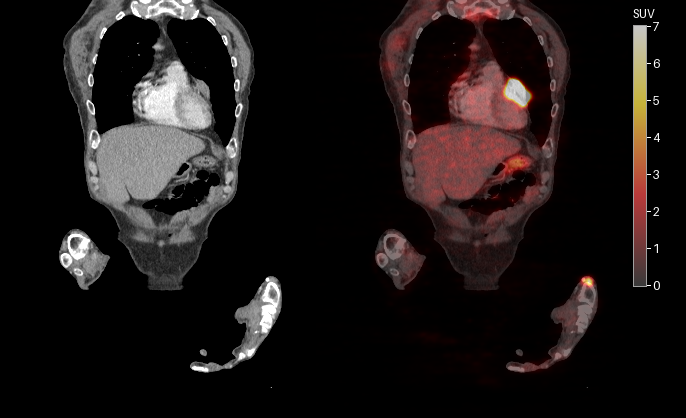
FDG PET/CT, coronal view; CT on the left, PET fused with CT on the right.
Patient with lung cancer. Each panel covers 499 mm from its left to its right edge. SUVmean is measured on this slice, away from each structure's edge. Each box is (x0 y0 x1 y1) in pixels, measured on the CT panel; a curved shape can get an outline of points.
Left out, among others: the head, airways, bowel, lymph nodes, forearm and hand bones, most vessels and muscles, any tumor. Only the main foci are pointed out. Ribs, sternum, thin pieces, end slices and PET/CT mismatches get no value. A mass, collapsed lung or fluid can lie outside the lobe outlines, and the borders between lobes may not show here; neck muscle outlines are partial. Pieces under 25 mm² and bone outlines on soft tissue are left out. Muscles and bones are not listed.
The plane lies in the front part of the trunk.
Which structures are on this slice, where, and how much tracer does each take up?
| Structure | Location | Uptake |
|---|---|---|
| liver | (96 125 203 202) | mean SUV 1.2 |
| middle lobe of the right lung | (92 75 140 131) | mean SUV 0.2 |
| upper lobe of the left lung | (168 18 235 144) | mean SUV 0.2 |
| upper lobe of the right lung | (94 16 157 76) | mean SUV 0.2 |
| stomach with its contents | (171 155 215 177) | mean SUV 2.3 |
| heart muscle | (176 86 213 129) | mean SUV 1.2 outside the focus |
| right atrium | (132 73 149 108) | mean SUV 1.2 |
| left ventricle | (186 98 208 125) | mean SUV 1.2 |
| right ventricle | (141 68 189 127) | mean SUV 1.2 |
| aorta | (153 41 160 48) | - |
| pulmonary artery | (168 60 184 71) | - |
There is a focus of increased uptake at the edge of the heart muscle (peak above the display maximum of SUV 7), at (188 77 215 106).
There is increased uptake outside the named organs at (268 278 275 284) (SUV up to 6.4 here).